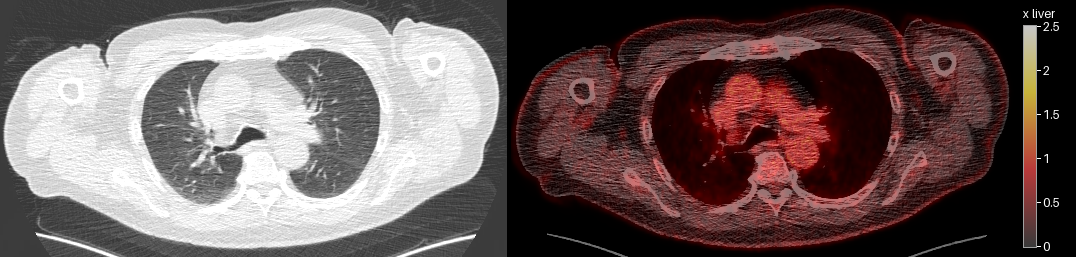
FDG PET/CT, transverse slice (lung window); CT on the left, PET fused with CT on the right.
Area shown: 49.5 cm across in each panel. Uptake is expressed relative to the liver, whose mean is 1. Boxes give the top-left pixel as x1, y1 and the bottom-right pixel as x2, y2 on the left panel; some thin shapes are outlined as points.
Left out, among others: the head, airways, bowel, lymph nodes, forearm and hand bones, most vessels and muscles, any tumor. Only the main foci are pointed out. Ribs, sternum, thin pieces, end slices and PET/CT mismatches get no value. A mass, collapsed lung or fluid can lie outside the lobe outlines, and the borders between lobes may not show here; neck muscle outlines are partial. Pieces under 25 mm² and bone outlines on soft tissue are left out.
The slice passes through the chest.
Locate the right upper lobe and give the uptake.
At x1=141 y1=62 x2=240 y2=203; mean uptake 0.2 times the liver's.
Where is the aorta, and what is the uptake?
At x1=216 y1=78 x2=251 y2=110 and x1=273 y1=134 x2=306 y2=167; mean uptake 0.9 times the liver's.
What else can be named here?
Right deep back muscles: x1=228 y1=202 x2=261 y2=224; mean uptake 0.4 times the liver's
Pulmonary artery: x1=257 y1=91 x2=315 y2=139; mean uptake 0.8 times the liver's
Left upper lobe: x1=276 y1=50 x2=378 y2=169; mean uptake 0.2 times the liver's
Vertebrae (parts of two levels): x1=246 y1=152 x2=279 y2=184 and x1=269 y1=188 x2=278 y2=194 and x1=248 y1=189 x2=258 y2=196 and x1=248 y1=194 x2=278 y2=213 and x1=286 y1=200 x2=294 y2=205; mean uptake 0.7 times the liver's
Right lower lobe: x1=216 y1=167 x2=240 y2=200
Left ribs: x1=351 y1=55 x2=364 y2=66 and x1=379 y1=92 x2=388 y2=111 and x1=377 y1=132 x2=386 y2=154 and outline 283,171 289,189 314,199 333,198 361,182 365,181 365,184 352,199 341,205 302,207 281,188 279,182
Right ribs: x1=190 y1=51 x2=203 y2=59 and x1=139 y1=77 x2=153 y2=97 and x1=132 y1=121 x2=140 y2=143 and x1=143 y1=160 x2=162 y2=189 and outline 241,175 246,189 236,202 232,203 225,211 202,210 222,204 234,197 241,187 238,180
Right humerus: x1=58 y1=78 x2=83 y2=103; mean uptake 0.2 times the liver's
Left humerus: x1=419 y1=52 x2=444 y2=75; mean uptake 0.2 times the liver's
Left scapula: outline 408,151 414,155 414,164 399,169 385,197 372,204 371,202 384,192 392,172
Sternum: x1=226 y1=36 x2=277 y2=60
Right scapula: outline 115,168 120,168 136,183 153,206 168,214 161,215 155,212 134,187 120,185 112,176
Left lower lobe: x1=288 y1=150 x2=360 y2=198; mean uptake 0.3 times the liver's
Left deep back muscles: x1=271 y1=203 x2=304 y2=224; mean uptake 0.4 times the liver's